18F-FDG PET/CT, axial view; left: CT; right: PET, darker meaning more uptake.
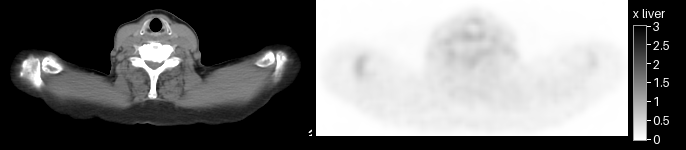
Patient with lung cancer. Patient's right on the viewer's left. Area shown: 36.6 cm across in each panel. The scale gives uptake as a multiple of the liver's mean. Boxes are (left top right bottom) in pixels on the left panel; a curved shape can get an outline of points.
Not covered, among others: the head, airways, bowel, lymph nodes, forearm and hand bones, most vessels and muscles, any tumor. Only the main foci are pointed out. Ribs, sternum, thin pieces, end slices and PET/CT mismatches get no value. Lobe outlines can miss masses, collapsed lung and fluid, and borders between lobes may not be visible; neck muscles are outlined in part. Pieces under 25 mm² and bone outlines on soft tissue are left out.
The slice passes through the lower neck.
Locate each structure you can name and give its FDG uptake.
Anatomy and uptake:
- Left deep back muscles (part): (159 79 178 98); mean uptake 0.4 times the liver's
- Right deep back muscles (part): (128 74 145 94); mean uptake 0.4 times the liver's
- Left clavicle: (259 53 274 64)
- Right clavicle: (42 58 61 71)
- Left scapula: (276 55 283 66)
- Right scapula: (28 60 39 83)
- Cervical vertebrae (parts of two levels): (135 43 172 60) and outline 141,53 145,57 141,59 151,70 158,69 169,59 175,57 180,59 177,64 165,68 158,74 154,87 155,96 152,98 149,97 150,75 145,68 132,64 130,60 133,57 141,59 and (162 53 168 59)